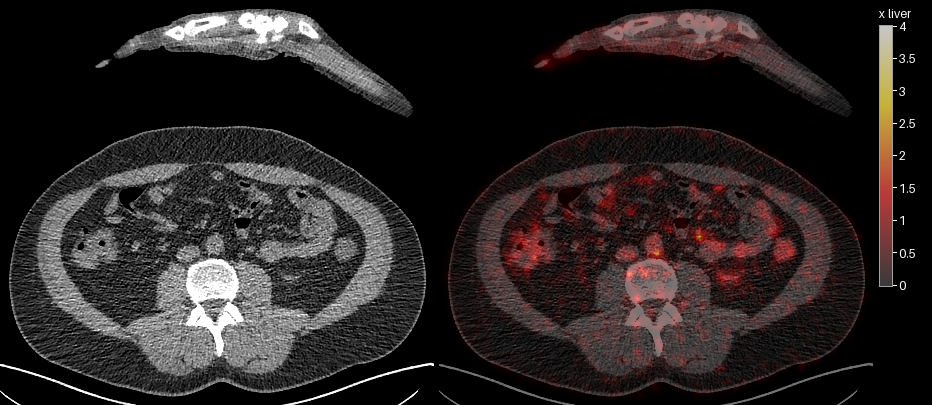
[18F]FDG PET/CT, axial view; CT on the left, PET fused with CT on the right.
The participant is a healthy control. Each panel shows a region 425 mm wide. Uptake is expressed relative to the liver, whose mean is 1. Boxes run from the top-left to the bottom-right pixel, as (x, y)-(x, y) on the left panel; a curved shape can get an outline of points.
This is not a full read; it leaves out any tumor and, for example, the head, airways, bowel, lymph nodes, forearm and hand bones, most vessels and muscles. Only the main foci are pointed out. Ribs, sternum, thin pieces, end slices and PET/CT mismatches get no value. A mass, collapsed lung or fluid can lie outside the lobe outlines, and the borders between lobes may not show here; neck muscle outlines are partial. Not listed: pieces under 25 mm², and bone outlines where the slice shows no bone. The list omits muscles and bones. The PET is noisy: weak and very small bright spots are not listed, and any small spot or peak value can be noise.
The slice passes through the abdomen.
On this slice:
- Left kidney: (281, 272)-(299, 285)
- Aorta: (205, 234)-(224, 254); mean uptake 0.9 times the liver's
- Inferior vena cava: (177, 246)-(199, 262); mean uptake 0.8 times the liver's